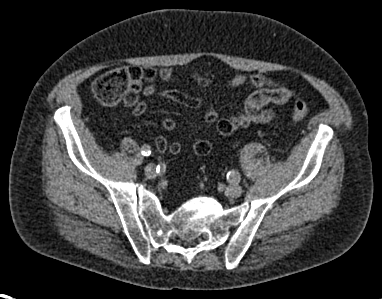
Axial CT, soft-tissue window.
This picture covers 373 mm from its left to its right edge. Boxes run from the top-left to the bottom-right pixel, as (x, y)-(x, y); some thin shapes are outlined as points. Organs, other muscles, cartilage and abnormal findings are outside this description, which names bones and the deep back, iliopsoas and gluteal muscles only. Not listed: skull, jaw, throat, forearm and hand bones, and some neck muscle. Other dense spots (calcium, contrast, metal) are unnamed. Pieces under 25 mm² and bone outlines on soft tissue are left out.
The slice passes through the pelvis.
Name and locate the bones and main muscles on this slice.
Left ilium at outline (320, 123) (330, 126) (333, 133) (323, 148) (316, 175) (271, 203) (236, 266) (227, 269) (224, 255) (227, 245) (246, 218) (252, 200) (270, 196) (300, 172) (314, 147). The right ilium is at outline (61, 106) (69, 106) (69, 118) (88, 161) (104, 176) (136, 186) (137, 218) (150, 247) (148, 262) (140, 261) (135, 253) (109, 190) (102, 182) (83, 172) (70, 158) (63, 131) (54, 118) (55, 111). The sacrum is at (138, 190)-(251, 262). The left deep back muscles are at (195, 253)-(220, 269). Right deep back muscles at (155, 251)-(182, 267). Left gluteus maximus at (244, 228)-(311, 269). Right gluteus maximus at (52, 213)-(131, 266). Left gluteus medius: outline (334, 154) (340, 160) (340, 181) (336, 201) (330, 209) (271, 235) (258, 235) (261, 223) (275, 206) (311, 190) (324, 178). The right gluteus medius is at (41, 142)-(117, 226). Left gluteus minimus: (303, 159)-(327, 189). Right gluteus minimus: outline (55, 131) (59, 131) (62, 136) (69, 158) (93, 180) (94, 184) (67, 172) (60, 159). Left iliopsoas at (240, 130)-(316, 196). Right iliopsoas at (77, 125)-(139, 179).